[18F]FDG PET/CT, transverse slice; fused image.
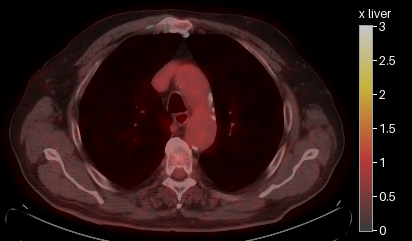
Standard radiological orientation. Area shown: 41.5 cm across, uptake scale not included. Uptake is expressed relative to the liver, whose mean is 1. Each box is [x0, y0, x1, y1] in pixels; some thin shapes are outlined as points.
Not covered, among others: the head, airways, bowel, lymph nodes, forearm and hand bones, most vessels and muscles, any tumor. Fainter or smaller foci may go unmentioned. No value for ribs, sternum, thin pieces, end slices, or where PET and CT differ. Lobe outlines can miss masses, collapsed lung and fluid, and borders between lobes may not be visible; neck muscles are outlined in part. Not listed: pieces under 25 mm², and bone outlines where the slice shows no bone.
Thoracic level.
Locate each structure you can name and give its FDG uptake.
Structures:
Left lower lobe: [200, 152, 255, 190]; mean uptake 0.2 times the liver's
Right lower lobe: [126, 174, 148, 185]
Left upper lobe: [188, 35, 282, 173]; mean uptake 0.2 times the liver's
Right upper lobe: [80, 33, 180, 185]; mean uptake 0.2 times the liver's
Aorta: [174, 65, 216, 150]; mean uptake 0.7 times the liver's
Left deep back muscles: [184, 187, 212, 208]; mean uptake 0.3 times the liver's
Right deep back muscles: [144, 187, 175, 208]; mean uptake 0.3 times the liver's
Left scapula: outline 309,149 316,149 317,154 313,158 303,160 287,181 273,188 265,195 259,196 271,185 279,184 289,177 295,165
Right scapula: outline 48,148 54,149 58,153 64,169 76,182 88,190 96,191 103,201 100,202 93,194 77,186 65,174 57,160 47,158 44,151
Sternum: [167, 18, 192, 36]
Vertebrae (parts of two levels): [170, 139, 187, 147] and [166, 145, 191, 174] and [163, 178, 195, 198]; mean uptake 0.6 times the liver's
Right ribs: [76, 62, 98, 97] and [72, 124, 81, 148] and outline 90,167 107,180 111,190 100,186 94,180 88,170
Left ribs: [242, 43, 275, 77] and [283, 105, 291, 131] and [267, 148, 284, 177]